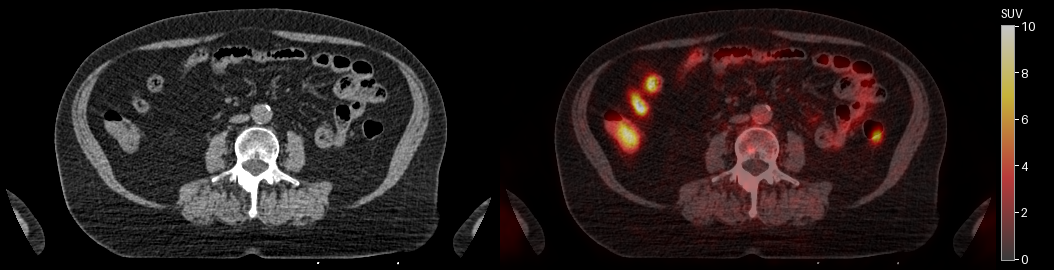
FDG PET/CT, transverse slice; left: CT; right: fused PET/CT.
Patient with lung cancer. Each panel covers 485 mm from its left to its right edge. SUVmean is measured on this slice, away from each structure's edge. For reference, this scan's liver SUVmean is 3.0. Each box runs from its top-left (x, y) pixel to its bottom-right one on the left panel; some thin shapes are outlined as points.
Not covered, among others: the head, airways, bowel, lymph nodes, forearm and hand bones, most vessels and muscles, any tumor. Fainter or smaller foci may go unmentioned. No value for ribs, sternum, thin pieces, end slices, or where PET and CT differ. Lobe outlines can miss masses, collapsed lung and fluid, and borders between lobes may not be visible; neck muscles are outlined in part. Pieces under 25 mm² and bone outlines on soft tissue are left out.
Abdomen.
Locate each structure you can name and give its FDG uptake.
Aorta, (251, 104) to (271, 123), SUVmean 2.1, below the liver. Inferior vena cava: (231, 115) to (248, 121). The left deep back muscles are at (260, 186) to (319, 225), SUVmean 1.0. Right deep back muscles, (186, 184) to (248, 223), SUVmean 1.0. The left psoas is at (285, 133) to (304, 171), SUVmean 1.1. Right psoas (206, 135) to (227, 169): SUVmean 0.8. The vertebrae (parts of two levels) are at outline (253, 127) (274, 135) (277, 141) (274, 164) (297, 184) (284, 178) (268, 181) (263, 177) (257, 183) (256, 213) (252, 217) (249, 214) (251, 183) (248, 180) (241, 183) (230, 174) (221, 174) (237, 164) (235, 142) (244, 131) and (245, 182) to (248, 189), SUVmean 1.8.
There is also increased uptake at (116, 121) to (138, 147), (130, 92) to (147, 115), (144, 75) to (158, 92) and (372, 130) to (381, 141) (highest among them: peak above SUV 10, the top of the scale), outside the named organs.